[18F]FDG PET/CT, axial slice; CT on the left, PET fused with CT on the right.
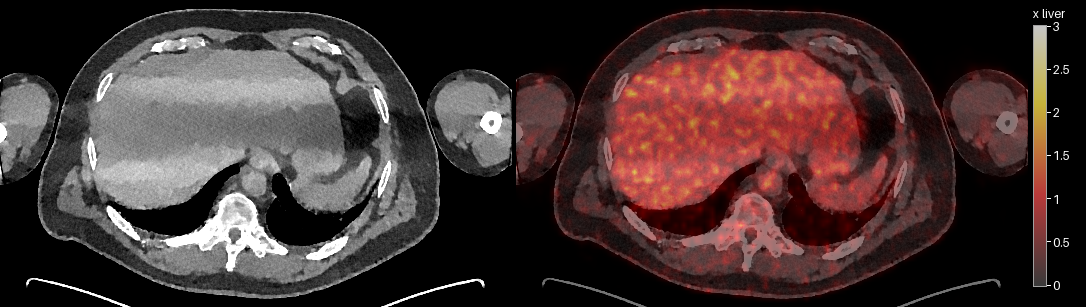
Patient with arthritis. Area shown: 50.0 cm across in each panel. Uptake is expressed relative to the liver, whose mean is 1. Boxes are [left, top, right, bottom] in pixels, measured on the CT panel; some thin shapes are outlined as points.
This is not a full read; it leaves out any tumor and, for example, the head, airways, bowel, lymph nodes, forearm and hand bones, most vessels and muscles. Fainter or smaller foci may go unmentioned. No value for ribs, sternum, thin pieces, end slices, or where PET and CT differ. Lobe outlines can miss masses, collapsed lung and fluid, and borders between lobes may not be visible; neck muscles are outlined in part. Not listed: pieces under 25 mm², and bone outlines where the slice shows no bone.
Level of the lung bases and upper abdomen.
Liver, [95, 48, 329, 210], here 1.0 times the whole liver's mean. Left lower lobe, [267, 175, 367, 245], mean uptake 0.3 times the liver's. The right lower lobe is at outline 232,166 237,166 237,170 223,180 205,219 192,230 182,234 158,233 133,225 121,214 120,209 149,212 182,208 210,180, mean uptake 0.3 times the liver's. Spleen, [292, 155, 372, 211], mean uptake 0.7 times the liver's. Stomach [287, 89, 344, 178]: mean uptake 0.9 times the liver's. The aorta is at [241, 171, 266, 196], mean uptake 1.0 times the liver's. The inferior vena cava is at [218, 149, 234, 165], mean uptake 0.9 times the liver's. The left deep back muscles are at [237, 252, 294, 277], mean uptake 0.3 times the liver's. Right deep back muscles, [161, 247, 225, 269], mean uptake 0.4 times the liver's. Left humerus, [480, 111, 503, 133], mean uptake 0.2 times the liver's. The right humerus is at [0, 123, 6, 142]. Vertebrae (parts of two levels) [198, 192, 266, 257] and [226, 246, 240, 270]: mean uptake 0.6 times the liver's. Right ribs at [97, 73, 111, 100] and [87, 138, 96, 168] and outline 107,205 130,224 140,239 135,239 127,234 111,219 107,213 and outline 210,220 214,224 214,229 197,243 166,245 168,238 194,234. Left ribs: [374, 89, 388, 122] and [378, 161, 390, 197] and outline 258,226 268,238 284,247 288,253 280,254 268,251 254,233 and [305, 237, 347, 259].